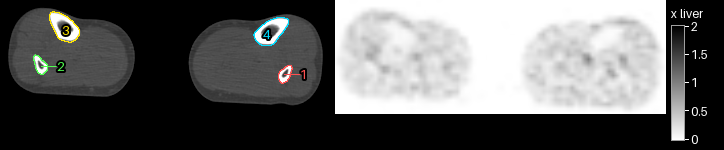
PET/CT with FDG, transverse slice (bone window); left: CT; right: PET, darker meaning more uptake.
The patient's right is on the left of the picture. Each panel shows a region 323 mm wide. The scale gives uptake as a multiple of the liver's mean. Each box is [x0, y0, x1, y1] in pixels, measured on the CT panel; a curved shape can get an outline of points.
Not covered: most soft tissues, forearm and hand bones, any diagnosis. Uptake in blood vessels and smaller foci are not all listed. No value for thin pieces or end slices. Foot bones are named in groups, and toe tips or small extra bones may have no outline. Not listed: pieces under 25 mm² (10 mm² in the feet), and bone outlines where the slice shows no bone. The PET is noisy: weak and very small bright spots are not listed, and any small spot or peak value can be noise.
Lower legs.
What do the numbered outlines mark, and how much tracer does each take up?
1: left fibula
2: right fibula
3: right tibia, mean uptake 0.2 times the liver's
4: left tibia, mean uptake 0.2 times the liver's